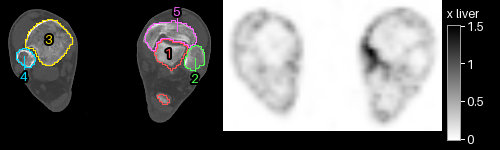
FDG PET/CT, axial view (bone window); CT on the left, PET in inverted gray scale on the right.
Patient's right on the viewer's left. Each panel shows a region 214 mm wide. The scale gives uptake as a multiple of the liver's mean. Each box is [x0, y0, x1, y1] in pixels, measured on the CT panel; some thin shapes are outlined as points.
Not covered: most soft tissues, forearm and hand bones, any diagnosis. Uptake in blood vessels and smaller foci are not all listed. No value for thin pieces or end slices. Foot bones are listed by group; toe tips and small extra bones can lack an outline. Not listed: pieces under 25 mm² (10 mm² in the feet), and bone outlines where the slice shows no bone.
Ankle or foot level.
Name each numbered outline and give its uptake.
1: left tarsal bones, mean uptake 0.1 times the liver's
2: left fibula, mean uptake 0.1 times the liver's
3: right tibia, mean uptake 0.1 times the liver's
4: right fibula, mean uptake 0.1 times the liver's
5: left tibia, mean uptake 0.1 times the liver's
A focus of increased uptake lies in the left ankle or foot, next to the left tarsal bones, at [139, 38, 160, 70]; peak over 1.5 x liver, where the scale ends. A blood vessel, other physiologic uptake, inflammation or a lesion can look like this.